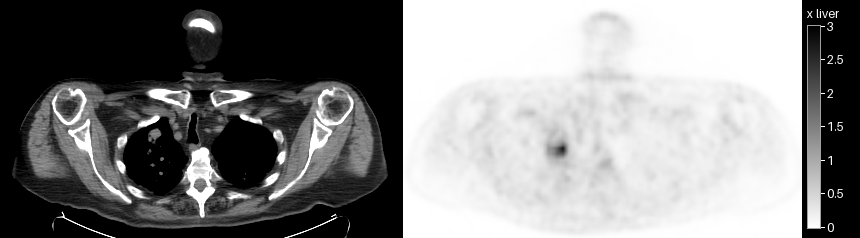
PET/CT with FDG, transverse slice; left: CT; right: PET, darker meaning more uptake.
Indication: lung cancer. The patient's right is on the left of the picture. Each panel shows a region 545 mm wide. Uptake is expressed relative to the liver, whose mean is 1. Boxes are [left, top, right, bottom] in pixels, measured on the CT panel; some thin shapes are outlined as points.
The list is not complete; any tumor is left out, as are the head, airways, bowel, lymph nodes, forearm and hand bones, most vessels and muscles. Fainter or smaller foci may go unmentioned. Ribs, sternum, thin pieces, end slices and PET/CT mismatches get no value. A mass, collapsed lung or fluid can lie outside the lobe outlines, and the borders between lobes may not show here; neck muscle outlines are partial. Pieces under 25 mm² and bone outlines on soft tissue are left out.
Chest.
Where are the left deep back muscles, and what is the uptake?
At [206, 194, 229, 212]; mean uptake 0.3 times the liver's.
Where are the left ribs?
At [241, 115, 261, 124] and [273, 131, 282, 142] and [277, 153, 284, 164] and [209, 170, 220, 180] and [263, 174, 277, 186] and [229, 193, 246, 198].
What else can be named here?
Left thyroid lobe: [197, 108, 212, 116]
Right thyroid lobe: [179, 108, 196, 118]
Left lower lobe: [237, 182, 254, 187]
Right upper lobe: [124, 119, 186, 193]; mean uptake 0.4 times the liver's
Right scapula: outline 86,119 89,120 91,151 96,170 105,181 126,195 130,201 125,200 104,184 96,173 89,154 69,133 70,129 79,126; mean uptake 0.4 times the liver's
Left clavicle: [212, 90, 250, 105]; mean uptake 0.5 times the liver's
Left upper lobe: [212, 120, 276, 184]; mean uptake 0.2 times the liver's
Left scapula: outline 315,118 330,128 330,134 324,143 312,152 308,166 301,177 280,194 271,198 270,195 276,189 294,179 304,167 309,155; mean uptake 0.3 times the liver's
Right deep back muscles: [172, 196, 197, 214]; mean uptake 0.3 times the liver's
Right ribs: [138, 117, 158, 127] and [118, 137, 126, 148] and [117, 161, 125, 173] and [182, 172, 189, 183] and [129, 187, 144, 198]
Vertebrae (parts of three levels): [200, 149, 206, 152] and [188, 152, 210, 172] and outline 206,172 210,186 214,190 204,201 204,214 201,216 198,201 187,191 190,188 191,173; mean uptake 0.7 times the liver's
Left humerus: [316, 87, 352, 127]; mean uptake 0.2 times the liver's
Right humerus: [52, 88, 86, 125]; mean uptake 0.2 times the liver's
Right clavicle: [148, 89, 189, 107]; mean uptake 0.4 times the liver's
There is a focus of increased uptake in the right lung field, in or next to the right upper lobe (peak uptake 2.7 times the liver's mean), at [149, 143, 163, 156].